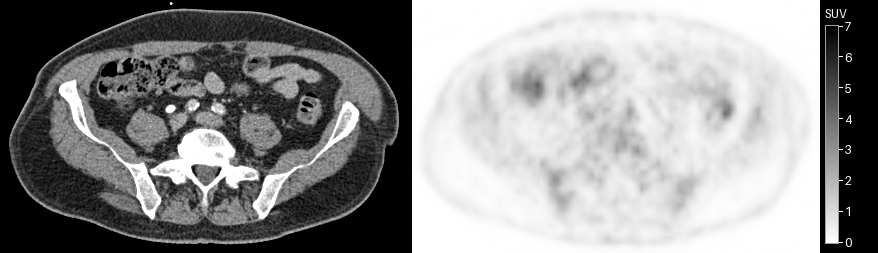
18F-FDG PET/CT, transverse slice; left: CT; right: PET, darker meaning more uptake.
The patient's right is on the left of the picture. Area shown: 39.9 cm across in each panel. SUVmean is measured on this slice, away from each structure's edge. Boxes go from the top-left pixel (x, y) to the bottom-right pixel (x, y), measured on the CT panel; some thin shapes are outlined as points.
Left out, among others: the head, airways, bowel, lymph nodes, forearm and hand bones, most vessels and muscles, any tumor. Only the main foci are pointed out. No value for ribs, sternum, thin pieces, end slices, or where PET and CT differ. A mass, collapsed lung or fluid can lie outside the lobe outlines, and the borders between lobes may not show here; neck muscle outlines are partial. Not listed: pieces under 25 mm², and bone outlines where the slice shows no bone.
Pelvic level.
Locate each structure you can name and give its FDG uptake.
Anatomy and uptake:
Left common iliac artery: (211, 103) to (227, 115)
Right common iliac artery: (185, 99) to (198, 112)
Left iliac vein: (196, 111) to (223, 127); SUVmean 1.5
Right common iliac vein: (168, 114) to (186, 129)
Left deep back muscles: (211, 193) to (252, 224); SUVmean 0.6
Right deep back muscles: (162, 187) to (200, 223); SUVmean 0.6
Right gluteus maximus: (97, 188) to (136, 212); SUVmean 0.3
Left gluteus medius: outline (351, 133) (355, 134) (352, 152) (340, 169) (287, 201) (279, 199) (282, 187) (294, 174) (312, 167); SUVmean 0.6
Right gluteus medius: outline (56, 116) (66, 120) (82, 139) (112, 157) (132, 177) (133, 192) (117, 189) (62, 158) (50, 135) (51, 119); SUVmean 0.8
Left psoas: (239, 114) to (278, 149); SUVmean 0.8
Left iliacus: outline (334, 114) (332, 132) (317, 152) (286, 169) (271, 169) (274, 162) (288, 151) (309, 147) (315, 142); SUVmean 0.5
Right psoas: (128, 111) to (164, 146); SUVmean 0.7
Right iliacus: outline (87, 108) (92, 111) (100, 127) (123, 139) (140, 158) (127, 158) (106, 139) (96, 135) (88, 124); SUVmean 0.5
Left ilium: outline (345, 100) (358, 111) (357, 121) (350, 132) (310, 164) (291, 172) (276, 191) (266, 216) (259, 218) (253, 204) (261, 193) (265, 177) (286, 173) (309, 162) (330, 138); SUVmean 1.6
Right ilium: outline (68, 80) (75, 80) (76, 93) (89, 129) (128, 162) (143, 163) (160, 197) (152, 218) (142, 209) (130, 170) (109, 147) (94, 141) (77, 126) (70, 103) (59, 92) (60, 85); SUVmean 1.8
Sacrum: outline (181, 153) (227, 156) (233, 167) (250, 168) (258, 179) (230, 182) (224, 176) (207, 190) (204, 203) (201, 188) (187, 176) (174, 181) (169, 175) (150, 172) (151, 168) (167, 160) (178, 159); SUVmean 1.3
Vertebra: (177, 130) to (233, 155); SUVmean 1.9